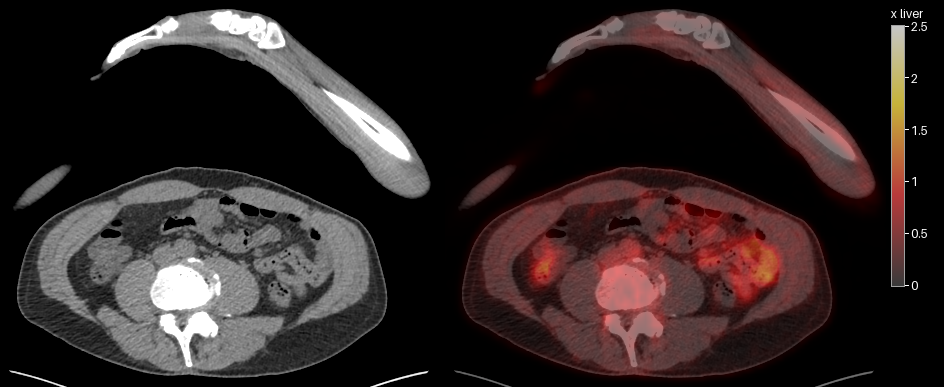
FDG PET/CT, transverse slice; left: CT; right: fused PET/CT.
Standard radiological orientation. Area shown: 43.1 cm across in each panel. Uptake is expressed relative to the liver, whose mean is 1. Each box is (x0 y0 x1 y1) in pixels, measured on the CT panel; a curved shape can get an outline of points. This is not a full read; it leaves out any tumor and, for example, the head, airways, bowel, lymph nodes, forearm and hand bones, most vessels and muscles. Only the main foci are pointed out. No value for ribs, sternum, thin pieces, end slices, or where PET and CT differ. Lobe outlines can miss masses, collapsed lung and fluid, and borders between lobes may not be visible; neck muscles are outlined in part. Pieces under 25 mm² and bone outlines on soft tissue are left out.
Abdominal level.
| Structure | Location | Uptake |
|---|---|---|
| aorta | (175 239 194 256) | - |
| inferior vena cava | (153 245 174 264) | mean uptake 0.5 times the liver's |
| left deep back muscles | (194 321 260 368) | mean uptake 0.2 times the liver's |
| right deep back muscles | (117 330 180 368) | mean uptake 0.2 times the liver's |
| left psoas | (214 258 256 311) | mean uptake 0.2 times the liver's |
| right psoas | (117 260 154 317) | mean uptake 0.2 times the liver's |
| vertebrae (parts of two levels) | (151 267 206 309) and outline 205,313 216,324 216,334 211,331 205,336 191,334 188,341 191,365 186,365 180,341 174,334 167,333 164,326 167,321 173,321 174,326 183,332 194,316 and (161 315 172 323) | mean uptake 0.6 times the liver's |